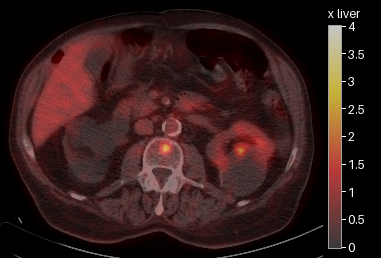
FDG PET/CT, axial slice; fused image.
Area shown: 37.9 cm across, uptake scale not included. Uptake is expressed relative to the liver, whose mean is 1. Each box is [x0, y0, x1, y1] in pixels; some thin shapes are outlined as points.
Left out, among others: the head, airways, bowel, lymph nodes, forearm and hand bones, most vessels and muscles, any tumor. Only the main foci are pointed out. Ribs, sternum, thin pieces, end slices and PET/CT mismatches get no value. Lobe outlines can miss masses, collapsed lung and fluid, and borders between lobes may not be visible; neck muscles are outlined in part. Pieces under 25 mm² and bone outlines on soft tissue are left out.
Abdominal level.
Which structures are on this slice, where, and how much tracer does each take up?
On this slice:
Gallbladder: [84, 38, 112, 77]; mean uptake 0.4 times the liver's
Left kidney: [206, 121, 273, 175]; mean uptake 0.7 times the liver's
Right kidney: [63, 121, 104, 182]
Liver: [32, 35, 99, 144]; mean uptake on this slice 1.0 times the whole liver's mean
Pancreas: [129, 85, 156, 116] and [221, 111, 229, 115]; mean uptake 0.6 times the liver's
Spleen: [279, 139, 288, 148]
Stomach: [121, 53, 132, 68]
Aorta: [162, 117, 181, 134]; mean uptake 0.8 times the liver's
Inferior vena cava: [134, 119, 153, 134]; mean uptake 0.7 times the liver's
Left deep back muscles: [166, 190, 220, 226]; mean uptake 0.3 times the liver's
Right deep back muscles: [101, 189, 152, 224]; mean uptake 0.3 times the liver's
Left psoas: [184, 145, 204, 178]; mean uptake 0.4 times the liver's
Right psoas: [122, 144, 140, 176]; mean uptake 0.4 times the liver's
Vertebrae (parts of two levels): [135, 138, 202, 192] and [148, 178, 158, 190] and [162, 180, 173, 192] and [155, 197, 162, 214]; mean uptake 0.8 times the liver's
Right ribs: [26, 148, 33, 159] and [71, 194, 85, 199]
Left ribs: [287, 149, 296, 170] and [238, 201, 248, 205]